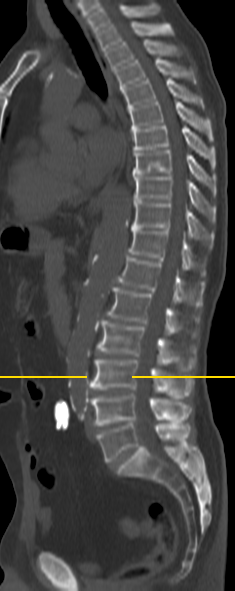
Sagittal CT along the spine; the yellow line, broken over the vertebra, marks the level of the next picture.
Level: L3.
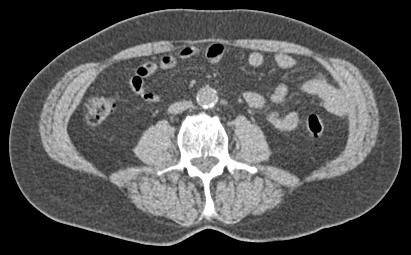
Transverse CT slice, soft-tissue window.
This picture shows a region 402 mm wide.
Cross-sectional areas at the third lumbar vertebra:
Visceral fat: 171 cm², mean density -100 HU
Subcutaneous fat: 257 cm², mean density -108 HU
Skeletal muscle: 174 cm², mean density 21 HU